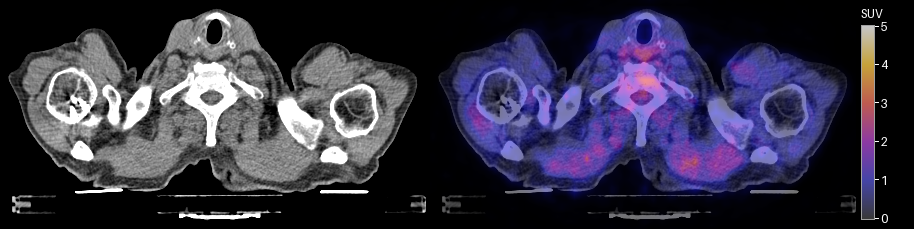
FDG PET/CT, axial slice; left: CT; right: fused PET/CT.
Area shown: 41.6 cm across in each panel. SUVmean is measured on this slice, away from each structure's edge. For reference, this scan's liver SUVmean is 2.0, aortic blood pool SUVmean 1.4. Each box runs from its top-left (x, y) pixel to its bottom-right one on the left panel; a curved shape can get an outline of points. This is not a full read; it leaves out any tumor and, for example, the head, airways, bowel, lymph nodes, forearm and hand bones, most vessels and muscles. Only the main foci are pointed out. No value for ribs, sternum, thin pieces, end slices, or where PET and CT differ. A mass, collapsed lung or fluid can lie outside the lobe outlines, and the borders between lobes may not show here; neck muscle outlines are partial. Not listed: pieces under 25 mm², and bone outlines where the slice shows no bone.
Lower neck and top of the chest.
Left deep back muscles, (218, 109) to (242, 140), SUVmean 1.2. Right deep back muscles (178, 109) to (205, 137): SUVmean 1.2. Left clavicle, (279, 99) to (323, 146), SUVmean 1.1. Right clavicle (116, 86) to (150, 129): SUVmean 0.7. The left humerus is at (329, 84) to (377, 136), SUVmean 0.4. Right humerus, (46, 68) to (97, 124), SUVmean 0.5. The left scapula is at (321, 145) to (346, 163), SUVmean 1.0. Right scapula (80, 86) to (121, 127) and (71, 141) to (92, 160): SUVmean 0.9. The vertebrae (parts of two levels) are at (195, 63) to (225, 73) and outline (201, 77) (225, 77) (233, 89) (245, 92) (218, 115) (212, 145) (207, 143) (206, 115) (181, 99) (196, 78), SUVmean 1.8. Right rib: (159, 74) to (191, 103). Left rib: (232, 75) to (262, 97).